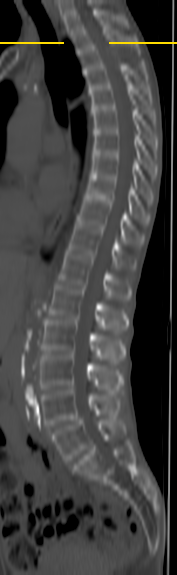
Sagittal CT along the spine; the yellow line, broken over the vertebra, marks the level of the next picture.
The line runs through the body of T2.
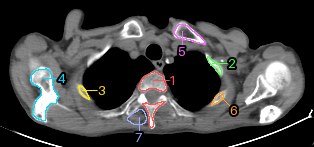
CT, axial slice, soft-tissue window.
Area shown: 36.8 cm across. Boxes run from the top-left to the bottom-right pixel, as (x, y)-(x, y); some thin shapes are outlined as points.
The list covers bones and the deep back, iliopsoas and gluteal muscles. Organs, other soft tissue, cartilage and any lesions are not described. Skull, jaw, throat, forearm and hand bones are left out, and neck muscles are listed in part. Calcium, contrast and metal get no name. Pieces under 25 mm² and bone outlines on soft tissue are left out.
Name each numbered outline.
1: T2
2: left rib 1
3: right rib 2
4: right scapula
5: left clavicle
6: left rib 2
7: right paraspinal muscles
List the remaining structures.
Part of T3: (126, 94)-(145, 114) and (159, 95)-(165, 101)
Left rib 3: (167, 93)-(192, 115)
Right rib 1: (88, 44)-(107, 65)
Right rib 3: outline (135, 91) (137, 91) (136, 98) (124, 111) (117, 115) (110, 116) (105, 116) (102, 113) (123, 106)
Right clavicle: (119, 21)-(141, 37)
Left humerus: (263, 61)-(289, 91)
Right humerus: (31, 66)-(44, 73)
Left scapula: (245, 74)-(275, 103) and (260, 106)-(280, 121)
Left paraspinal muscles: (156, 108)-(175, 125)